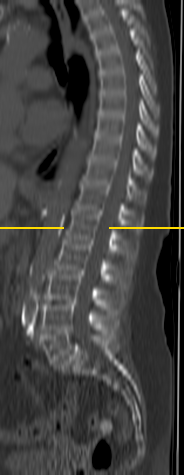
The yellow line on this side view shows where the following axial slice lies.
The slice is at L1.
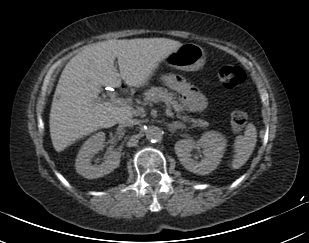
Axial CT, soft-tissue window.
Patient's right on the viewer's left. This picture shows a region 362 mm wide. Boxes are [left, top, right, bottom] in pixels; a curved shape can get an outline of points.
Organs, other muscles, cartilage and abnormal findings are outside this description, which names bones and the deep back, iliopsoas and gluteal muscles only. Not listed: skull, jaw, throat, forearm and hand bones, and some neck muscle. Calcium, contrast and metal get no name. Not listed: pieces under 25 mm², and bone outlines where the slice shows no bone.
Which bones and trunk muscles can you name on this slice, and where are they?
Part of T12: [150, 197, 160, 211] and [160, 186, 165, 191]. L1 vertebra at [123, 148, 172, 196]. Left 9th rib at [263, 96, 267, 103]. Left 10th rib at [265, 128, 267, 143]. The left 11th rib is at [231, 175, 244, 187]. The left 12th rib is at [194, 185, 208, 188]. Right 10th rib: [39, 122, 42, 130]. The right 11th rib is at [55, 172, 68, 186]. The right 12th rib is at [89, 192, 104, 195]. Left deep back muscles at [162, 187, 216, 214]. The right deep back muscles are at [94, 193, 148, 216]. Right psoas at [129, 169, 132, 178].